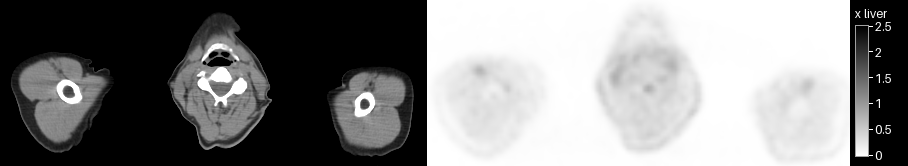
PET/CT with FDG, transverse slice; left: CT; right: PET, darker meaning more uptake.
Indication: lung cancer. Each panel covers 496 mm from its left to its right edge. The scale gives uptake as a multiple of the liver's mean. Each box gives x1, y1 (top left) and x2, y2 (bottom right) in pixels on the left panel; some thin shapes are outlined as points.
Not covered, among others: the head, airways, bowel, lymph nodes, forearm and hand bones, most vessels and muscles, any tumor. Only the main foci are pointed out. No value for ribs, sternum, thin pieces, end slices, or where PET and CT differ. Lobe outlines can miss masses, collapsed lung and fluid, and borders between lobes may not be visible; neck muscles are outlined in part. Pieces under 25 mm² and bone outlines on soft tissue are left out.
Level of the middle cervical spine.
Anatomy and uptake:
- Left humerus: x1=355 y1=92 x2=374 y2=115; mean uptake 0.3 times the liver's
- Right humerus: x1=56 y1=79 x2=80 y2=103; mean uptake 0.2 times the liver's
- Cervical vertebrae (parts of two levels): x1=211 y1=68 x2=230 y2=81 and x1=198 y1=72 x2=204 y2=76 and outline 200,79 207,83 218,97 223,97 231,89 238,89 244,85 245,88 239,93 233,92 227,96 225,105 220,100 215,105 215,97 208,90 199,86 198,81 and x1=232 y1=79 x2=245 y2=88